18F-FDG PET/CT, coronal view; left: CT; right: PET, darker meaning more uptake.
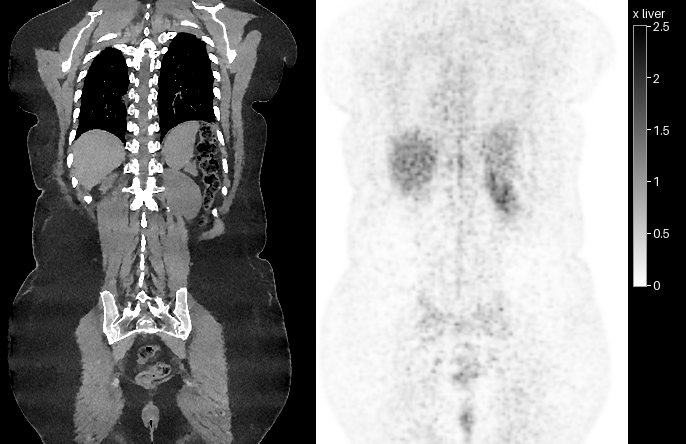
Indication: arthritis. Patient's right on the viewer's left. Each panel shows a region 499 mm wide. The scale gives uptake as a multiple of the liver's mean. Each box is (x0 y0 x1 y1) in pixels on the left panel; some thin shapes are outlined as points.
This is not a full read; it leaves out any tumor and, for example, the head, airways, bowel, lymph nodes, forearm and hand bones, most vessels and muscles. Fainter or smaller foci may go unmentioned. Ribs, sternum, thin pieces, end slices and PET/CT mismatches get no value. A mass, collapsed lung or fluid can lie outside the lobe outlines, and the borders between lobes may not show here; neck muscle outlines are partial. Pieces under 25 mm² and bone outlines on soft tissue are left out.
The plane lies in the back part of the trunk.
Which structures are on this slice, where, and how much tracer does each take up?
[{"structure": "left kidney", "location": "(166 169 200 217)", "uptake": "mean uptake 1.1 times the liver's"}, {"structure": "right kidney", "location": "(100 176 111 190)"}, {"structure": "liver", "location": "(73 129 124 187)", "uptake": "mean uptake on this slice 1.0 times the whole liver's mean"}, {"structure": "left lower lobe", "location": "(158 33 213 139)", "uptake": "mean uptake 0.2 times the liver's"}, {"structure": "right lower lobe", "location": "(75 49 127 142)", "uptake": "mean uptake 0.3 times the liver's"}, {"structure": "left upper lobe", "location": "outline 183,33 189,33 190,34 194,34 196,36 196,37 197,38 199,38 201,40 204,41 204,48 205,49 205,50 206,51 206,53 208,56 208,58 208,56 207,55 206,55 206,54 204,52 203,52 203,51 202,50 201,50 201,49 199,47 198,47 198,45 195,42 195,41 191,37 188,37 188,36 185,33"}, {"structure": "right upper lobe", "location": "(98 46 114 53)"}, {"structure": "pancreas", "location": "(187 165 197 174)"}, {"structure": "spleen", "location": "(162 120 199 168)", "uptake": "mean uptake 0.7 times the liver's"}, {"structure": "left deep back muscles", "location": "(145 210 186 298) and (149 6 167 39)", "uptake": "mean uptake 0.2 times the liver's"}, {"structure": "right deep back muscles", "location": "(100 198 140 304) and (125 15 144 45)", "uptake": "mean uptake 0.2 times the liver's"}, {"structure": "left gluteus maximus", "location": "(180 306 227 443)", "uptake": "mean uptake 0.2 times the liver's"}, {"structure": "right gluteus maximus", "location": "(76 310 120 443)", "uptake": "mean uptake 0.2 times the liver's"}, {"structure": "left gluteus medius", "location": "(189 295 196 308)"}, {"structure": "left ilium", "location": "(174 286 190 339)", "uptake": "mean uptake 0.4 times the liver's"}, {"structure": "right ilium", "location": "(100 289 117 343)", "uptake": "mean uptake 0.4 times the liver's"}, {"structure": "sacrum", "location": "(136 301 178 335) and (114 304 139 339)", "uptake": "mean uptake 0.5 times the liver's"}, {"structure": "left scapula", "location": "outline 220,3 222,7 215,14 216,18 223,23 229,47 235,53 230,62 221,24 212,18 208,10 195,5 208,6"}, {"structure": "right scapula", "location": "outline 89,11 99,11 99,13 95,14 91,22 81,30 80,37 72,49 69,67 63,70 63,60 69,57 79,30 82,26 86,25 91,18"}, {"structure": "vertebrae (parts of 17 levels)", "location": "(145 11 148 18) and (143 26 148 33) and (158 31 165 40) and (139 38 155 48) and (126 45 143 60) and (148 49 159 58) and (134 59 139 68) and (150 59 153 70) and (135 78 138 85) and (148 79 151 85) and (135 94 138 100) and (147 94 151 102) and (135 109 138 115) and (148 109 151 117) and (133 124 137 133) and (148 124 152 133) and (131 139 138 152) and (148 140 153 150) and (131 158 137 173) and (148 158 155 173) and outline 135,176 138,180 138,187 142,190 147,187 149,176 153,176 153,183 156,186 163,186 162,189 151,191 151,207 149,208 143,199 141,204 136,207 135,193 122,189 128,188 and (129 199 134 209) and (152 199 157 209) and (140 211 145 225) and (140 234 144 249) and (140 254 143 268) and (138 271 143 284) and (136 290 148 300)", "uptake": "mean uptake 0.4 times the liver's"}, {"structure": "right ribs", "location": "(98 34 116 40) and (115 43 127 53) and (84 51 97 63) and (126 59 131 65) and (77 70 85 82) and (129 74 133 82) and (129 89 133 99) and (74 90 81 102) and (128 104 133 114) and (73 108 79 122) and (127 123 131 132) and (70 130 74 143) and (126 143 130 150) and (68 154 72 167) and (124 163 130 173) and (72 178 76 187) and (84 195 90 203)"}, {"structure": "left ribs", "location": "(181 21 196 27) and (166 33 175 39) and (203 36 213 45) and (161 48 166 53) and (208 54 216 63) and (154 60 160 69) and (213 71 219 80) and (153 74 157 84) and (213 88 219 98) and (152 89 156 99) and (153 105 156 115) and (213 106 219 120) and (153 123 158 132) and (217 130 222 144) and (154 141 158 150) and (223 159 226 172) and (156 163 161 172) and (222 186 226 194) and (212 209 216 215)"}]